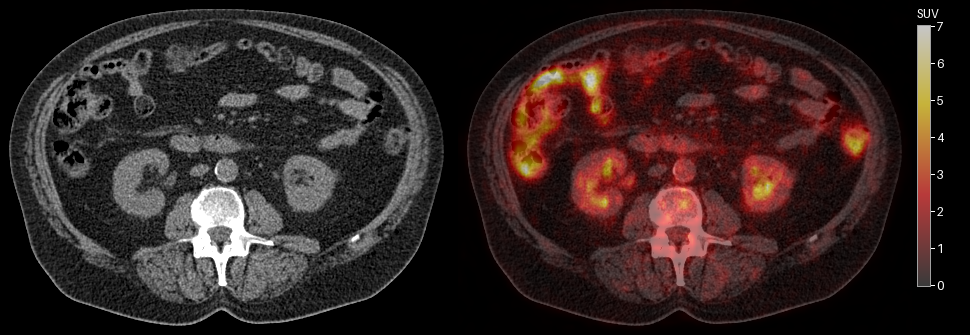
PET/CT with FDG, transverse slice; CT on the left, PET fused with CT on the right.
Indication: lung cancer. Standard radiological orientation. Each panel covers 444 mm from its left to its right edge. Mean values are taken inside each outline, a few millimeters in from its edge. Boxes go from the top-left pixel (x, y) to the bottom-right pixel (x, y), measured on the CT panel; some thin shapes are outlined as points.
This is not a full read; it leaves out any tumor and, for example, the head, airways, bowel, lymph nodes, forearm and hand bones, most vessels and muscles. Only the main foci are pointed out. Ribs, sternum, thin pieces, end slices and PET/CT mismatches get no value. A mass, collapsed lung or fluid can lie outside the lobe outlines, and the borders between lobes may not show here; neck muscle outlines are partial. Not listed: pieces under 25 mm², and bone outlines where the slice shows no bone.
The slice passes through the abdomen.
Left kidney (283, 155) to (335, 211): SUVmean 2.6. The right kidney is at (113, 149) to (169, 217), SUVmean 2.5. Aorta (214, 158) to (238, 181): SUVmean 2.0. Inferior vena cava at (191, 164) to (209, 175). Left deep back muscles, (230, 247) to (301, 297), SUVmean 0.7. Right deep back muscles, (142, 252) to (213, 298), SUVmean 0.7. Left psoas (245, 192) to (281, 232): SUVmean 1.0. Right psoas, (165, 195) to (190, 237), SUVmean 1.1. Vertebrae (parts of two levels) outline (216, 187) (236, 193) (242, 206) (242, 228) (250, 235) (267, 239) (272, 245) (253, 241) (243, 255) (231, 240) (233, 229) (227, 225) (205, 229) (209, 241) (202, 246) (198, 257) (194, 255) (189, 240) (179, 241) (192, 238) (199, 232) (200, 226) (191, 212) (194, 201) (203, 190) and outline (208, 242) (215, 247) (219, 255) (233, 242) (238, 249) (239, 254) (230, 255) (225, 261) (224, 285) (219, 283) (216, 261) (210, 255) (202, 255): SUVmean 2.1.
Increased uptake in or close to the left kidney lies at (296, 182) to (315, 198); peak SUV 6.5 in this picture. Increased uptake in or close to the right kidney lies at (139, 198) to (149, 206) and (145, 159) to (152, 175); highest among them: peak SUV 5.7 in this picture.
There is increased uptake outside the named organs at (73, 69) to (107, 91), (123, 68) to (142, 92), (59, 158) to (81, 176), (390, 139) to (404, 152), (69, 135) to (78, 146) and (133, 99) to (141, 111) (brightest of these: peak above SUV 7, the top of the scale).